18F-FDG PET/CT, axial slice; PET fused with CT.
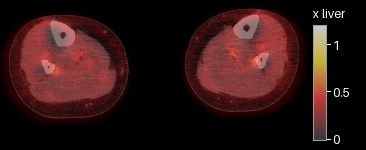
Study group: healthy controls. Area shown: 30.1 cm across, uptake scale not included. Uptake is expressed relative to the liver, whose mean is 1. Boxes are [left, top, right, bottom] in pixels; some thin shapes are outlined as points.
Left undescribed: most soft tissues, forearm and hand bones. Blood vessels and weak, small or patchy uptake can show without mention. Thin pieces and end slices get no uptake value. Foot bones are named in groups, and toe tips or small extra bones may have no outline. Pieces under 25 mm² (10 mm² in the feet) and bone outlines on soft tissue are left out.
Lower legs.
| Structure | Location | Uptake |
|---|---|---|
| left fibula | [255, 52, 268, 68] | - |
| right fibula | [41, 60, 54, 73] | - |
| left tibia | [233, 14, 258, 39] | mean uptake 0.1 times the liver's |
| right tibia | [50, 21, 74, 46] | mean uptake 0.1 times the liver's |